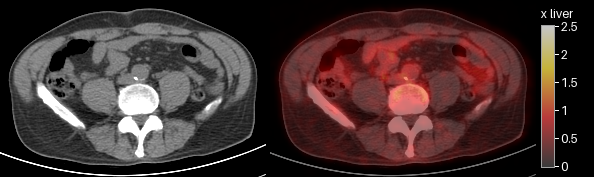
[18F]FDG PET/CT, axial view; left: CT; right: fused PET/CT.
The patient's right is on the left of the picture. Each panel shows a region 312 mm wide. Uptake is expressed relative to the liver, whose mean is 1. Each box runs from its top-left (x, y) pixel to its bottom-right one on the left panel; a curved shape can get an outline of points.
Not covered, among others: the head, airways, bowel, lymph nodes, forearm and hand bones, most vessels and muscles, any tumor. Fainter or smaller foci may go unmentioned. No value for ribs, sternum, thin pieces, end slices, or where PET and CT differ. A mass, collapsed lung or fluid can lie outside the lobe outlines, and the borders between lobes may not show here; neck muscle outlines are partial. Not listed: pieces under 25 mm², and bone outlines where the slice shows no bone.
Lower abdomen, at the iliac crests.
The aorta is at (132, 64) to (147, 79). Left deep back muscles, (146, 123) to (192, 156), mean uptake 0.4 times the liver's. Right deep back muscles, (87, 127) to (134, 158), mean uptake 0.4 times the liver's. The left psoas is at (159, 72) to (188, 108), mean uptake 0.3 times the liver's. The right psoas is at (82, 79) to (115, 112), mean uptake 0.4 times the liver's. The left ilium is at (205, 98) to (220, 111). Right ilium at outline (38, 83) (83, 126) (71, 124) (47, 104) (38, 95). Vertebrae (parts of two levels), (118, 84) to (158, 113) and (151, 116) to (162, 127) and (118, 118) to (129, 129) and outline (148, 120) (152, 120) (157, 128) (144, 135) (141, 142) (143, 154) (138, 156) (136, 154) (138, 137) (130, 131) (123, 132) (122, 129) (127, 122) (132, 121) (140, 131), mean uptake 1.0 times the liver's.